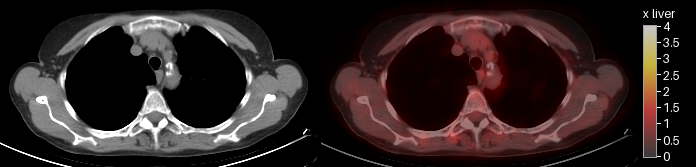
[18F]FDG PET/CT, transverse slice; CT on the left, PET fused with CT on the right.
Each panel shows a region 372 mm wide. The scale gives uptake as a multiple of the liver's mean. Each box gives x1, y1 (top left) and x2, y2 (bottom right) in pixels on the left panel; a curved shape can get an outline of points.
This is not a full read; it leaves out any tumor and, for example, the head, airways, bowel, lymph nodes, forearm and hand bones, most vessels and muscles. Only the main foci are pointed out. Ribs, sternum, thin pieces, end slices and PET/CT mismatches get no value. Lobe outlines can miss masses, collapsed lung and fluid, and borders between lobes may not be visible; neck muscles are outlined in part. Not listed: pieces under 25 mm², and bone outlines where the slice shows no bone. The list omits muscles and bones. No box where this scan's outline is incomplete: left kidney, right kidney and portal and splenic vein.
The slice passes through the chest.
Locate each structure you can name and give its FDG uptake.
Outlined structures:
- Lower lobe of the left lung: x1=168 y1=102 x2=234 y2=127; about 0.2 x liver
- Upper lobe of the left lung: x1=165 y1=28 x2=245 y2=106; about 0.2 x liver
- Upper lobe of the right lung: x1=65 y1=28 x2=154 y2=129; about 0.2 x liver